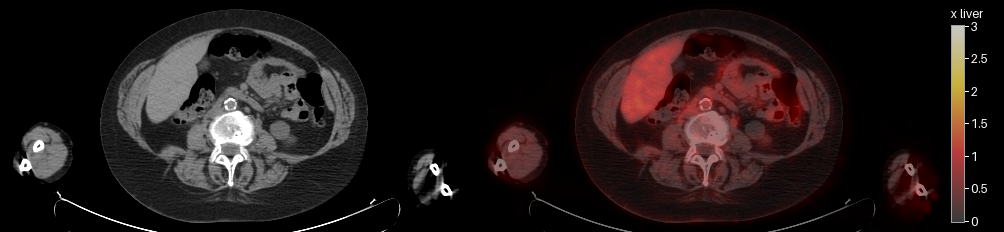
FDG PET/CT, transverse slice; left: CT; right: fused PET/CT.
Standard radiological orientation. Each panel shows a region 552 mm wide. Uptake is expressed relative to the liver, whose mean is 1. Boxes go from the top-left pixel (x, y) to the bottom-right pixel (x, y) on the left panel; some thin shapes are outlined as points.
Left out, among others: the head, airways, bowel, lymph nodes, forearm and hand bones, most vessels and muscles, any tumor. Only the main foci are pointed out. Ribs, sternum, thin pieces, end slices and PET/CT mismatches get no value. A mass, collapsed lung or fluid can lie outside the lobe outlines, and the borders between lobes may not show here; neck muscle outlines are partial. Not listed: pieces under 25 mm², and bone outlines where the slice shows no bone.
Abdominal level.
Gallbladder: (202, 62) to (206, 66). The liver is at (145, 36) to (210, 122), here 1.0 times the whole liver's mean. The aorta is at (224, 98) to (235, 110). Inferior vena cava at (210, 105) to (223, 116). The left deep back muscles are at (237, 159) to (283, 191), mean uptake 0.3 times the liver's. Right deep back muscles (176, 162) to (225, 189): mean uptake 0.3 times the liver's. Left psoas, (255, 123) to (274, 150), mean uptake 0.3 times the liver's. Right psoas, (188, 123) to (205, 149), mean uptake 0.4 times the liver's. Vertebrae (parts of two levels) at (209, 113) to (250, 161) and outline (220, 155) (226, 157) (229, 161) (236, 155) (242, 157) (242, 160) (237, 162) (233, 168) (232, 185) (228, 183) (229, 172) (227, 167) (216, 161).